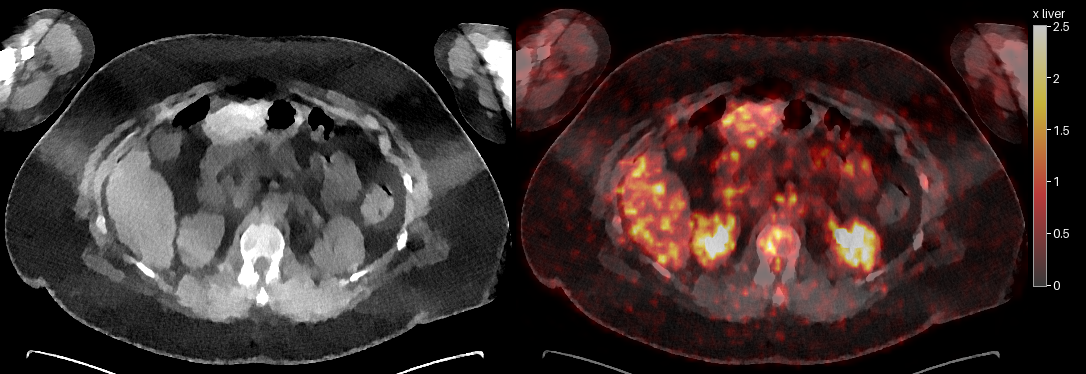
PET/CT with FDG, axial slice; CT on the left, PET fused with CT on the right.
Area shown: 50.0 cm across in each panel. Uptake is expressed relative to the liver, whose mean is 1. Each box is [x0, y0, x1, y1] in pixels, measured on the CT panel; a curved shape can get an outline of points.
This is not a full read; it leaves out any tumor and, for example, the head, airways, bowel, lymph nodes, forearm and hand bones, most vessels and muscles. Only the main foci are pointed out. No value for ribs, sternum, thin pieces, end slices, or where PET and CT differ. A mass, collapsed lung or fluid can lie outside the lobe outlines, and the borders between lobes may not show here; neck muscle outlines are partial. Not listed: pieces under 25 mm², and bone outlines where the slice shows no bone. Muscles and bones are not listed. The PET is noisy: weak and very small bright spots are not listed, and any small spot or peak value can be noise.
The slice passes through the abdomen.
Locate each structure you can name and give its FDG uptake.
Gallbladder [152, 129, 178, 158]: mean uptake 0.4 times the liver's. Left kidney [313, 217, 364, 267]: mean uptake 2.0 times the liver's. Right kidney, [175, 212, 223, 265], mean uptake 2.4 times the liver's. Liver, [106, 146, 173, 265] and [204, 101, 264, 140], here 1.0 times the whole liver's mean. Pancreas [221, 146, 298, 193]: mean uptake 0.5 times the liver's. Stomach, [209, 96, 301, 159], mean uptake 0.4 times the liver's; in or next to it: peak uptake 2.2 times the liver's mean. The aorta is at [262, 199, 284, 219], mean uptake 0.7 times the liver's. Inferior vena cava: [232, 194, 248, 208]. The portal and splenic vein is at [268, 167, 284, 173].
On PET there is increased uptake at [318, 224, 356, 265], in or next to the left kidney (peak above 2.5 times the liver's mean, the top of the scale). On PET there is increased uptake at [183, 225, 214, 257], in or next to the right kidney (peak above 2.5 times the liver's mean, the top of the scale).